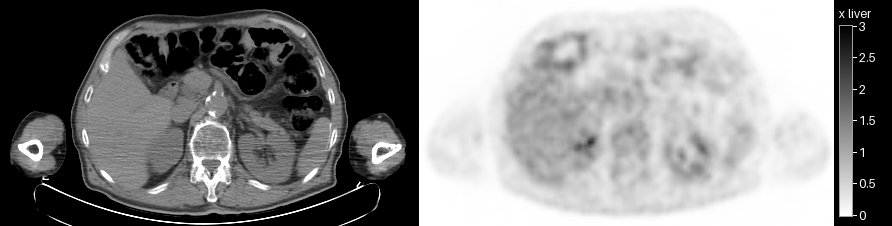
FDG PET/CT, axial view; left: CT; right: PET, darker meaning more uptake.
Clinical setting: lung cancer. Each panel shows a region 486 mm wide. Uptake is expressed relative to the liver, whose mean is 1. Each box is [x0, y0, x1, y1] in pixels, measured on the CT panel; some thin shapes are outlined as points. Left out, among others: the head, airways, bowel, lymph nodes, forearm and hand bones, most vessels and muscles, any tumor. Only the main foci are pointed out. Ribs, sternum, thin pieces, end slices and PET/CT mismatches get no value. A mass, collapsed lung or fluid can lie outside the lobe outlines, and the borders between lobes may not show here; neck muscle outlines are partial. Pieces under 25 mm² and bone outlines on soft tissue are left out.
Abdomen.
[{"structure": "gallbladder", "location": "[133, 66, 139, 73]"}, {"structure": "left kidney", "location": "[239, 133, 294, 182]", "uptake": "about 1.2 x liver"}, {"structure": "right kidney", "location": "[150, 130, 180, 168]", "uptake": "about 1.4 x liver"}, {"structure": "liver", "location": "[87, 49, 172, 188]", "uptake": "mean uptake on this slice 1.1 times the whole liver's mean"}, {"structure": "pancreas", "location": "[182, 69, 208, 95] and outline 245,105 258,111 263,118 268,116 285,130 287,135 271,131 251,121 250,116 243,109", "uptake": "about 0.8 x liver"}, {"structure": "spleen", "location": "[297, 118, 329, 174]", "uptake": "about 0.8 x liver"}, {"structure": "aorta", "location": "[205, 93, 227, 114]", "uptake": "about 0.8 x liver"}, {"structure": "IVC", "location": "[171, 100, 195, 122]", "uptake": "about 0.8 x liver"}, {"structure": "left paraspinal muscles", "location": "[219, 179, 273, 204]", "uptake": "about 0.4 x liver"}, {"structure": "right paraspinal muscles", "location": "[154, 180, 204, 203]", "uptake": "about 0.4 x liver"}, {"structure": "left humerus", "location": "[369, 140, 400, 163]", "uptake": "about 0.2 x liver"}, {"structure": "right humerus", "location": "[18, 139, 42, 160]", "uptake": "about 0.2 x liver"}, {"structure": "vertebrae (parts of two levels)", "location": "[190, 121, 231, 183] and outline 201,171 209,180 218,172 222,175 223,180 218,181 213,189 214,201 208,200 208,187 202,180 197,179", "uptake": "about 1.0 x liver"}, {"structure": "right ribs", "location": "[100, 65, 106, 71] and [85, 87, 91, 101] and [82, 128, 87, 145] and [101, 170, 112, 181] and [148, 184, 167, 193]"}, {"structure": "left ribs", "location": "[314, 60, 324, 75] and [329, 90, 334, 103] and [330, 130, 336, 146] and [304, 169, 317, 181] and [249, 180, 268, 188]"}]
On PET there is increased uptake at [169, 139, 174, 145], in or next to the right kidney (up to 2.5 x liver).